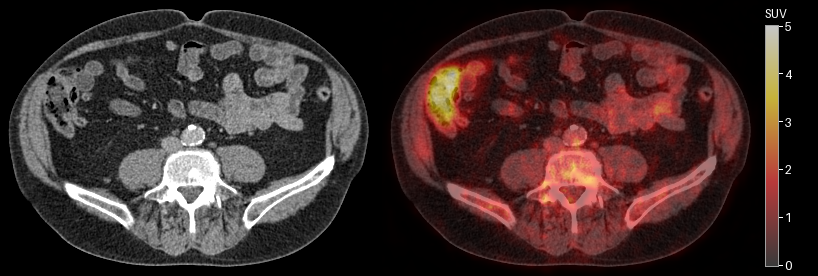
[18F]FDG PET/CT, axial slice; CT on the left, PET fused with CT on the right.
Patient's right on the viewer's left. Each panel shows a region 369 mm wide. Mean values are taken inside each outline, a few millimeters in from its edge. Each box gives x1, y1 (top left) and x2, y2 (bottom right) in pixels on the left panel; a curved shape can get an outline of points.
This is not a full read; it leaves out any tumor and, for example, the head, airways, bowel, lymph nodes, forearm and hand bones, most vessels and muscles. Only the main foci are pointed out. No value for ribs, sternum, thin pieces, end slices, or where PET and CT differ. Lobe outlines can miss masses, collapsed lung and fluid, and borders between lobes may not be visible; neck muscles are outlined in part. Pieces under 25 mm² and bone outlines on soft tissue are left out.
Level of the iliac crests.
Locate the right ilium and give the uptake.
Outline 65,182 126,206 134,220 131,227 125,227 114,216 94,205 71,198 65,190; SUVmean about 1.5.
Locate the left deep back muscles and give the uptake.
At x1=199 y1=212 x2=241 y2=251; SUVmean about 0.9.
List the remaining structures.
Right psoas: x1=119 y1=149 x2=163 y2=187; SUVmean about 1.0
Vertebra: outline 182,151 209,152 217,166 218,178 237,192 224,198 215,190 212,194 214,201 208,199 196,207 194,231 190,231 190,214 177,199 159,202 144,196 145,192 161,184 167,160; SUVmean about 2.1
Right common iliac artery: x1=181 y1=134 x2=191 y2=144
Aorta: x1=190 y1=129 x2=197 y2=138
Left ilium: outline 329,155 334,157 334,164 320,181 276,202 251,227 245,227 242,217 253,199 297,182; SUVmean about 1.4
Inferior vena cava: x1=164 y1=137 x2=178 y2=148
Left common iliac artery: x1=195 y1=131 x2=204 y2=144
Left gluteus medius: outline 321,183 324,183 323,190 308,207 281,221 262,221 264,215 279,203; SUVmean about 0.7
Right gluteus medius: x1=73 y1=202 x2=112 y2=222
Left psoas: x1=219 y1=146 x2=261 y2=181; SUVmean about 1.1
Right deep back muscles: x1=138 y1=209 x2=187 y2=251; SUVmean about 0.9
There is also increased uptake at x1=50 y1=70 x2=74 y2=109 (peak SUV 4.9 in this picture), outside the named organs.